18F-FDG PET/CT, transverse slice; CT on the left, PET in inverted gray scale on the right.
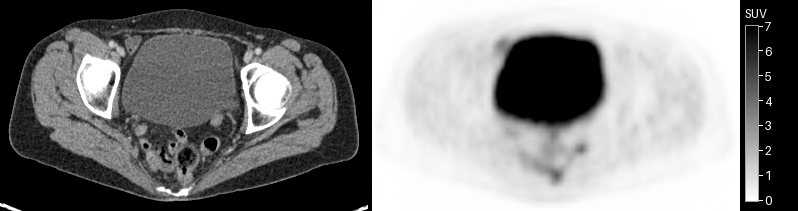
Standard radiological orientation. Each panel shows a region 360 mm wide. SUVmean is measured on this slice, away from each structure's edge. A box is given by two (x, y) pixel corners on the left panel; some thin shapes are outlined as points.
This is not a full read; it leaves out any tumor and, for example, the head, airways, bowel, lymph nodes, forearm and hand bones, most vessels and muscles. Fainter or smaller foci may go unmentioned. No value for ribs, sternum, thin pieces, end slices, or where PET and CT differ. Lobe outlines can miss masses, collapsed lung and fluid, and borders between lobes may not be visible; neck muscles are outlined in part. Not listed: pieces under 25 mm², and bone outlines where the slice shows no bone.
Pelvic level.
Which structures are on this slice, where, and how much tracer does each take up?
Anatomy and uptake:
Urinary bladder: (123, 35)-(234, 120); peak over SUV 7, where the scale ends
Left external iliac or femoral artery: (254, 47)-(261, 54)
Right external iliac or femoral artery: (108, 41)-(115, 48)
Left external iliac or femoral vein: (244, 50)-(252, 62)
Right external iliac or femoral vein: (116, 46)-(124, 55)
Left gluteus maximus: outline (324, 121) (329, 121) (329, 129) (317, 145) (268, 160) (221, 182) (205, 183) (208, 173) (236, 153); SUVmean about 0.8
Right gluteus maximus: outline (37, 109) (86, 124) (120, 144) (133, 162) (147, 173) (152, 185) (147, 188) (57, 142) (39, 119); SUVmean about 0.9
Left gluteus medius: (301, 90)-(326, 126)
Right gluteus medius: (33, 56)-(66, 114); SUVmean about 1.0
Left gluteus minimus: (290, 76)-(312, 117)
Right gluteus minimus: (57, 58)-(83, 105); SUVmean about 0.9
Left iliopsoas: (259, 47)-(290, 66); SUVmean about 0.9
Right iliopsoas: (74, 33)-(113, 59); SUVmean about 0.9
Left ilium and acetabulum: (241, 63)-(284, 132); SUVmean about 0.8
Right ilium and acetabulum: (77, 55)-(120, 117); SUVmean about 0.9
Coccyx or lowest sacrum: (173, 187)-(189, 194)
Left femur: (254, 71)-(291, 109); SUVmean about 0.6